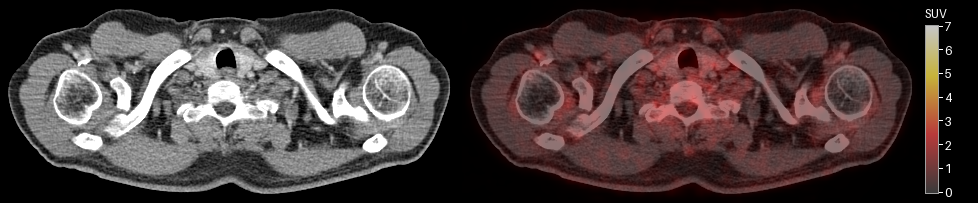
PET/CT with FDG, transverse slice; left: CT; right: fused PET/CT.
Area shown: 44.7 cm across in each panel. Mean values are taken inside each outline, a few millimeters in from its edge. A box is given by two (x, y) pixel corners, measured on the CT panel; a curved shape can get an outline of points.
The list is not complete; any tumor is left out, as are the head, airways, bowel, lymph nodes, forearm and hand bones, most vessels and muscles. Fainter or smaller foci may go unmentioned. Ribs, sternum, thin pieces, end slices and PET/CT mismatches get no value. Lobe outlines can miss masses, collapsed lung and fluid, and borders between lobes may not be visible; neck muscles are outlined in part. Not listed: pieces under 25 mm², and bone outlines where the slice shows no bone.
Level of the thoracic inlet.
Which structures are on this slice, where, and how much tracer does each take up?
On this slice:
- Left thyroid lobe: (235, 49)-(252, 77); SUVmean about 1.5
- Right thyroid lobe: (197, 52)-(215, 76); SUVmean about 1.2
- Left deep back muscles: (232, 120)-(264, 146); SUVmean about 1.0
- Right deep back muscles: (191, 118)-(219, 145); SUVmean about 1.0
- Left clavicle: outline (273, 50) (294, 63) (310, 93) (336, 123) (323, 120) (301, 85) (265, 58); SUVmean about 0.4
- Right clavicle: outline (178, 50) (189, 52) (190, 58) (159, 84) (141, 120) (117, 135) (106, 131) (104, 125) (108, 119) (116, 114) (127, 114) (140, 103) (156, 69); SUVmean about 0.7
- Left humerus: (362, 66)-(409, 121); SUVmean about 0.4
- Right humerus: (53, 69)-(101, 124); SUVmean about 0.3
- Left scapula: (332, 87)-(371, 121) and (363, 134)-(386, 152); SUVmean about 0.8
- Right scapula: (100, 78)-(130, 122) and (74, 132)-(101, 149); SUVmean about 0.7
- Vertebrae (parts of two levels): (208, 81)-(239, 100) and outline (237, 97) (243, 104) (264, 109) (265, 116) (258, 119) (235, 117) (223, 125) (219, 117) (227, 118) (234, 113) (237, 104) (232, 100) and (183, 104)-(216, 120); SUVmean about 1.4
- Right rib: (179, 104)-(190, 113)
- Left rib: (258, 100)-(276, 111)